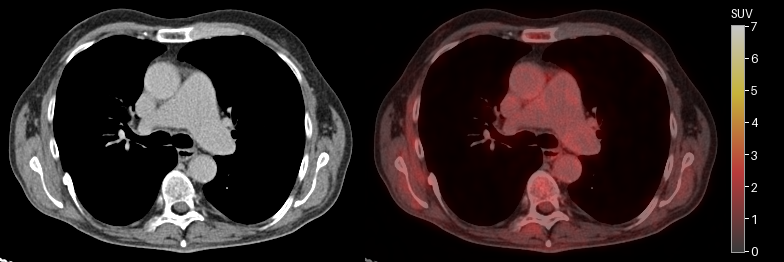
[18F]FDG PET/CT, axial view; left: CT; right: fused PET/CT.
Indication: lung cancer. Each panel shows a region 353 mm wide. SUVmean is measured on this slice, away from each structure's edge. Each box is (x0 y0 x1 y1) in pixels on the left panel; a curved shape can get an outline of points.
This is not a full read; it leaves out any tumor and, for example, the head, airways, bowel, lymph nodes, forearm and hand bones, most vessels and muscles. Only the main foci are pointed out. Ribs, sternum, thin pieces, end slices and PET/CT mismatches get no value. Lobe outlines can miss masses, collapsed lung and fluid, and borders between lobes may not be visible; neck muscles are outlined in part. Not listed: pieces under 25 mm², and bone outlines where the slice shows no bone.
Chest.
Lower lobe of the left lung (204 156 294 223): mean SUV 0.3. Lower lobe of the right lung, (89 147 175 225), mean SUV 0.3. Upper lobe of the left lung, (178 36 303 178), mean SUV 0.3. The upper lobe of the right lung is at (55 36 165 209), mean SUV 0.2. Aorta, (144 62 178 98) and (189 155 217 183), mean SUV 1.4. The pulmonary artery is at (138 72 229 152), mean SUV 1.4. Left paraspinal muscles (189 224 225 240): mean SUV 0.8. Right paraspinal muscles (149 224 178 241): mean SUV 1.4. Left scapula at (294 153 328 206). Right scapula at (30 157 62 207). Sternum: (157 29 192 42). Vertebrae (parts of two levels) (146 172 203 231) and (181 239 185 245): mean SUV 1.7. Right ribs: (65 42 92 63) and (49 98 54 121) and (50 141 58 158) and (64 173 80 209). Left ribs: (282 56 300 81) and (306 115 311 137) and (299 156 306 180) and (262 198 291 228).